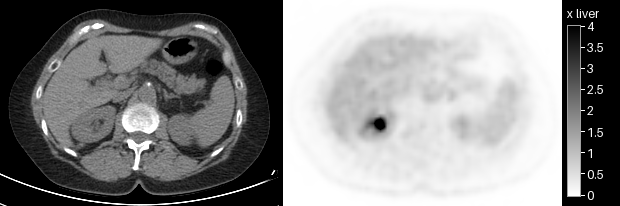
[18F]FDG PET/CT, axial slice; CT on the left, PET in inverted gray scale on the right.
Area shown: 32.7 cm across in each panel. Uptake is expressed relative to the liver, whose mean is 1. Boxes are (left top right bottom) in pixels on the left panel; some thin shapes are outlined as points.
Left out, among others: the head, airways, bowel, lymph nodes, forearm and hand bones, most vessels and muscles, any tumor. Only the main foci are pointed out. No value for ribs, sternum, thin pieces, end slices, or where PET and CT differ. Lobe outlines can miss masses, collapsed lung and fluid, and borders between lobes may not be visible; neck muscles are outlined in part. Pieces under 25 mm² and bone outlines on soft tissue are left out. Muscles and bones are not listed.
The slice passes through the abdomen.
Left adrenal gland at (164 90 178 100). Left kidney, (170 115 190 144), mean uptake 1.0 times the liver's. The right kidney is at (71 106 115 142), mean uptake 1.6 times the liver's. Liver, (43 35 161 146), mean uptake on this slice 1.0 times the whole liver's mean. Pancreas, (142 62 205 94), mean uptake 0.6 times the liver's. Spleen, (187 76 233 146), mean uptake 0.8 times the liver's. Stomach, (162 37 197 63), mean uptake 0.5 times the liver's. Aorta, (138 85 155 102), mean uptake 0.9 times the liver's. Inferior vena cava at (112 90 129 100). The portal and splenic vein is at (100 79 110 85) and (148 70 161 78).
On PET there is increased uptake at (83 116 103 132), in or next to the right kidney (peak above 4 times the liver's mean, the top of the scale).